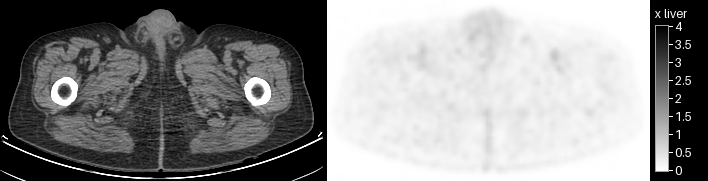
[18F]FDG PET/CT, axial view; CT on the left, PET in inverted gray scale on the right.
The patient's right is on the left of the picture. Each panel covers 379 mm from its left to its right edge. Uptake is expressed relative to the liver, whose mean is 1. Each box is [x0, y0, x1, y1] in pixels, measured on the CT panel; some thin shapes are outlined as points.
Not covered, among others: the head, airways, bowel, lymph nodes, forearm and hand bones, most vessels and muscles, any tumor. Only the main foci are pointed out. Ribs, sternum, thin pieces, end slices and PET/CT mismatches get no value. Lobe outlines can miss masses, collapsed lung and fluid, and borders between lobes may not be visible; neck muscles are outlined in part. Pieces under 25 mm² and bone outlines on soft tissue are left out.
Level of the upper thighs, below the pelvic bones.
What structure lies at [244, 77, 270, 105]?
Left femur, mean uptake 0.2 times the liver's.
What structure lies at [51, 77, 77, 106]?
Right femur, mean uptake 0.3 times the liver's.
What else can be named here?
Left gluteus maximus: [193, 116, 268, 152]; mean uptake 0.2 times the liver's
Right gluteus maximus: [51, 118, 131, 151]; mean uptake 0.3 times the liver's